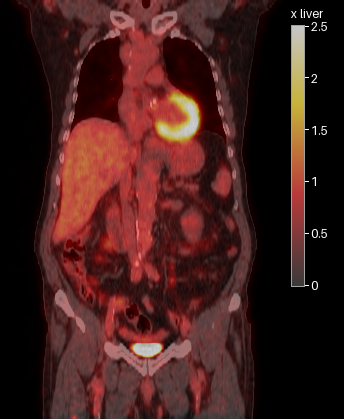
FDG PET/CT, coronal view; PET fused with CT.
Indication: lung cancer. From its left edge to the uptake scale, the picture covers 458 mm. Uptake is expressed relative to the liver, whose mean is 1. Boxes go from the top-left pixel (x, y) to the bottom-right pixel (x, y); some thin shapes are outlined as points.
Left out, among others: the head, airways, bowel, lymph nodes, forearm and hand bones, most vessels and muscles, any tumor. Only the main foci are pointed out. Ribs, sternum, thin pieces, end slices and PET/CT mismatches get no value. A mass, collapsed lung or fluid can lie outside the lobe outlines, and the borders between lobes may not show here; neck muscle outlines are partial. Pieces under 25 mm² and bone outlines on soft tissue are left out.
The plane lies in the middle of the trunk.
Left adrenal gland: (162, 181) to (173, 193). Urinary bladder, (130, 344) to (163, 359), peak over 2.5 x liver, where the scale ends. The left kidney is at (181, 206) to (201, 240). Liver, (52, 119) to (128, 243) and (129, 147) to (136, 162), mean uptake on this slice 1.0 times the whole liver's mean. Left lower lobe at (200, 109) to (225, 137). The right lower lobe is at (91, 113) to (117, 121) and (72, 116) to (87, 127). The right middle lobe is at (74, 88) to (121, 118), mean uptake 0.3 times the liver's. Left upper lobe, (163, 38) to (217, 118), mean uptake 0.2 times the liver's. The right upper lobe is at (78, 38) to (121, 90), mean uptake 0.2 times the liver's. Pancreas: (184, 184) to (198, 193). The spleen is at (211, 169) to (230, 196), mean uptake 0.7 times the liver's. Stomach, (161, 141) to (204, 177), mean uptake 0.7 times the liver's. Left thyroid lobe at (144, 9) to (152, 21). Right thyroid lobe at (138, 9) to (143, 21). Myocardium, outline (169, 97) (189, 97) (198, 106) (197, 127) (193, 133) (189, 134) (189, 137) (183, 137) (182, 140) (171, 140) (170, 137) (163, 137) (163, 134) (158, 133) (155, 127) (155, 122) (157, 122) (164, 131) (171, 131) (172, 134) (177, 134) (178, 131) (185, 131) (191, 124) (193, 118) (191, 106) (187, 102) (170, 102), peak over 2.5 x liver, where the scale ends. Left atrium at (155, 109) to (158, 118). The right atrium is at (118, 94) to (149, 127), mean uptake 0.8 times the liver's. Left ventricle (154, 100) to (192, 133): mean uptake 1.2 times the liver's. Aorta (136, 153) to (158, 255) and (129, 44) to (157, 99): mean uptake 0.8 times the liver's. Left common iliac artery at (144, 263) to (158, 280). Left external iliac artery: (183, 319) to (189, 327). The right common iliac artery is at (131, 256) to (141, 284), mean uptake 0.8 times the liver's. The right iliac artery is at (106, 297) to (114, 324). Left external iliac or femoral vein at (180, 322) to (187, 337). Right external iliac or femoral vein at (106, 322) to (113, 337). The inferior vena cava is at (120, 125) to (141, 259), mean uptake 0.7 times the liver's. The portal and splenic vein is at (175, 181) to (183, 187). The pulmonary artery is at (145, 69) to (161, 83), mean uptake 0.8 times the liver's. The left iliopsoas is at (190, 297) to (228, 368), mean uptake 0.3 times the liver's. The right iliopsoas is at (73, 303) to (104, 374), mean uptake 0.3 times the liver's. Left pubic bone outline (184, 341) (189, 341) (190, 344) (190, 349) (187, 350) (185, 355) (171, 355) (170, 359) (167, 359) (152, 374) (149, 374) (148, 360) (156, 360) (157, 356) (163, 353) (164, 350) (168, 350) (171, 344) (176, 344) (179, 347): mean uptake 0.4 times the liver's. Left ilium: (230, 294) to (239, 312). Right pubic bone outline (105, 344) (113, 344) (114, 347) (119, 347) (122, 344) (129, 353) (137, 356) (138, 360) (144, 360) (146, 363) (145, 374) (138, 371) (126, 359) (113, 359) (113, 356) (106, 352): mean uptake 0.4 times the liver's. Right ilium, (55, 291) to (72, 315) and (76, 319) to (83, 330), mean uptake 0.4 times the liver's. The left clavicle is at (152, 13) to (176, 33), mean uptake 0.5 times the liver's. The right clavicle is at (111, 13) to (133, 30), mean uptake 0.4 times the liver's. Right ribs at (106, 31) to (116, 40) and (89, 44) to (94, 49) and (77, 63) to (81, 68) and (74, 78) to (77, 87) and (73, 94) to (77, 102) and (69, 113) to (73, 121) and (64, 131) to (68, 140) and (60, 153) to (63, 162) and (56, 175) to (59, 183). Left ribs at (175, 31) to (185, 40) and (196, 44) to (201, 49) and (208, 59) to (213, 65) and (213, 72) to (217, 80) and (216, 91) to (220, 99) and (219, 106) to (223, 115) and (224, 125) to (229, 137) and (228, 147) to (231, 155) and (232, 172) to (235, 177).